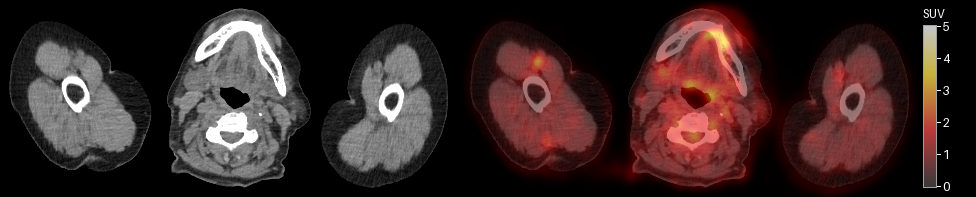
[18F]FDG PET/CT, axial slice; CT on the left, PET fused with CT on the right.
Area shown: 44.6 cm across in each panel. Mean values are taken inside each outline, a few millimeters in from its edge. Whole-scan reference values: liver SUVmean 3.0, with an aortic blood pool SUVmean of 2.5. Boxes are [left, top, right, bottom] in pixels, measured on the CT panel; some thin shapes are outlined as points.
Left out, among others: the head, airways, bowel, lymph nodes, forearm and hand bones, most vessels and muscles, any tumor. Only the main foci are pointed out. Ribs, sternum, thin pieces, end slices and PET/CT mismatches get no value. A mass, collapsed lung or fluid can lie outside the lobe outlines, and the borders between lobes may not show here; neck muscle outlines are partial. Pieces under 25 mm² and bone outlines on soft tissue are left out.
Level of the middle cervical spine.
Anatomy and uptake:
Left humerus: [379, 83, 403, 120]; SUVmean 0.5
Right humerus: [62, 75, 88, 111]; SUVmean 0.6
Cervical vertebrae (parts of two levels): [222, 112, 244, 122] and [206, 119, 257, 147]